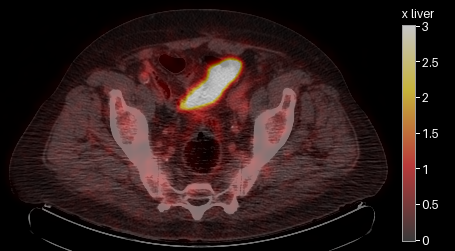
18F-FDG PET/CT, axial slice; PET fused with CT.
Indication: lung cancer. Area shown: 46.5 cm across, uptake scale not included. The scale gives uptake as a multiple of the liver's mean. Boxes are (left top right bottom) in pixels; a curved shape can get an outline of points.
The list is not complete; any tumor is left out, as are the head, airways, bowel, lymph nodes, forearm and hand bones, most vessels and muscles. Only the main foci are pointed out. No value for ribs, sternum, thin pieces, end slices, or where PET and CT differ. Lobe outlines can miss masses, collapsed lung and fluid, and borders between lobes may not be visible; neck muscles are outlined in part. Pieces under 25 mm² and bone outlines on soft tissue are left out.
The slice passes through the pelvis.
Structures:
- Urinary bladder: (210 75 228 98); peak above 3 times the liver's mean, the top of the scale
- Left iliac artery: (231 84 246 106)
- Right external iliac or femoral artery: (139 74 148 84)
- Left iliac vein: (235 100 247 120)
- Right iliac vein: (152 91 162 105)
- Left deep back muscles: (207 209 221 221)
- Right deep back muscles: (171 208 189 219)
- Left gluteus maximus: outline 332,171 334,176 316,193 296,203 253,217 241,215 247,205 273,190; mean uptake 0.2 times the liver's
- Right gluteus maximus: outline 56,164 94,173 143,196 151,203 154,217 146,219 136,216 68,188 56,176; mean uptake 0.2 times the liver's
- Left gluteus medius: (269 97 352 180); mean uptake 0.2 times the liver's
- Right gluteus medius: (50 101 127 176); mean uptake 0.2 times the liver's
- Left gluteus minimus: (281 93 313 155); mean uptake 0.2 times the liver's
- Right gluteus minimus: outline 90,97 97,100 103,125 119,147 120,155 104,147 90,131 86,109; mean uptake 0.3 times the liver's
- Left iliopsoas: (249 73 298 115); mean uptake 0.2 times the liver's
- Right iliopsoas: (100 74 152 116); mean uptake 0.2 times the liver's
- Left ilium: outline 285,89 290,89 295,94 289,134 260,167 249,190 240,195 241,170 250,163 254,154 255,121 262,113 280,104; mean uptake 0.4 times the liver's
- Right ilium: (110 89 158 196); mean uptake 0.4 times the liver's
- Sacrum: (158 169 240 219); mean uptake 0.4 times the liver's
On PET there is increased uptake at (182 59 240 108), in or next to the urinary bladder (peak above 3 times the liver's mean, the top of the scale).